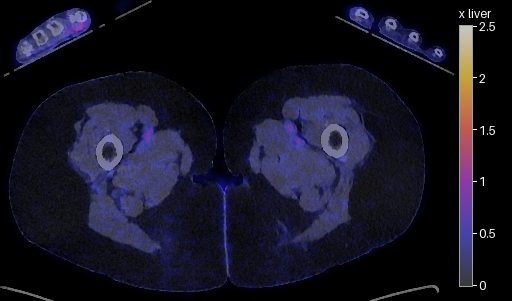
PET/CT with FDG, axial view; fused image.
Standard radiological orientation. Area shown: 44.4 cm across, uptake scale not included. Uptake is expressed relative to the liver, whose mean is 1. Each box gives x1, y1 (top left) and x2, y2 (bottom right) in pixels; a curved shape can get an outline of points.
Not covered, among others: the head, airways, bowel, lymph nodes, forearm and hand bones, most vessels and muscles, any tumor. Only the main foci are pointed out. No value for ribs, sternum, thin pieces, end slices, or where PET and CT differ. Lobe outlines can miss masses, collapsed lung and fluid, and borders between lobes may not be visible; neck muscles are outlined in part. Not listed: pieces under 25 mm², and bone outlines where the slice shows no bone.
Upper thighs.
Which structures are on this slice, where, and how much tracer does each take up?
Left gluteus maximus, x1=329 y1=185 x2=345 y2=218, mean uptake 0.2 times the liver's. Right gluteus maximus, x1=92 y1=193 x2=148 y2=246, mean uptake 0.2 times the liver's. Left femur x1=320 y1=123 x2=348 y2=157: mean uptake 0.1 times the liver's. The right femur is at x1=96 y1=133 x2=123 y2=169, mean uptake 0.2 times the liver's.